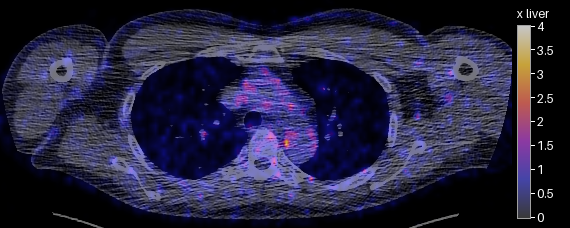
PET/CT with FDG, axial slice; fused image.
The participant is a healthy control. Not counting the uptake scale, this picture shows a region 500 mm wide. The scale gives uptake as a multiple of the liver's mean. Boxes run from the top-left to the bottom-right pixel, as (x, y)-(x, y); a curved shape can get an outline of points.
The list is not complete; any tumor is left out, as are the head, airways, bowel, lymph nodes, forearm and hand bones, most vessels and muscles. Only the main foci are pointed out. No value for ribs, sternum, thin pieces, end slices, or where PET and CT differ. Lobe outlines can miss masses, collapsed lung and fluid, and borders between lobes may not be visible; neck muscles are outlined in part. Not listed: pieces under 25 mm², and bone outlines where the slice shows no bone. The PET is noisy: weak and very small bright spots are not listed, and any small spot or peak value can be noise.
The slice passes through the chest.
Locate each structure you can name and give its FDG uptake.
Outlined structures:
Lower lobe of the left lung: (301, 156)-(358, 178)
Upper lobe of the left lung: (295, 61)-(389, 170); about 0.3 x liver
Upper lobe of the right lung: (132, 58)-(246, 177); about 0.3 x liver
Aorta: (247, 75)-(317, 161); about 0.9 x liver
Left paraspinal muscles: (266, 179)-(300, 201); about 0.4 x liver
Right paraspinal muscles: (220, 177)-(257, 199); about 0.5 x liver
Left humerus: (451, 56)-(478, 80); about 0.1 x liver
Right humerus: (49, 58)-(73, 81); about 0.2 x liver
Left scapula: outline (417, 140) (424, 142) (425, 148) (412, 155) (404, 167) (391, 179) (376, 188) (371, 188) (373, 183) (388, 178) (402, 166) (412, 145)
Right scapula: outline (118, 156) (123, 158) (134, 170) (141, 184) (147, 190) (157, 193) (159, 198) (148, 196) (133, 174) (122, 171) (113, 165) (113, 160)
Sternum: (243, 41)-(283, 61)
Vertebra: outline (261, 130) (273, 134) (276, 161) (293, 174) (296, 184) (289, 184) (274, 173) (265, 178) (244, 173) (233, 181) (226, 179) (231, 168) (248, 161) (249, 143); about 0.8 x liver
Right ribs: (200, 48)-(211, 55) and (141, 62)-(163, 78) and (123, 94)-(134, 113) and (129, 136)-(148, 169) and (221, 150)-(246, 172) and (193, 182)-(205, 184)
Left ribs: (326, 56)-(340, 59) and (375, 76)-(391, 92) and (388, 116)-(396, 146) and outline (281, 151) (293, 165) (315, 180) (315, 183) (299, 182) (297, 177) (281, 163) (279, 159) and outline (369, 168) (376, 169) (365, 181) (356, 186) (342, 190) (328, 187) (328, 185) (333, 187) (344, 182)